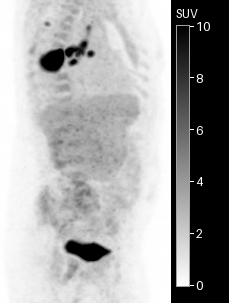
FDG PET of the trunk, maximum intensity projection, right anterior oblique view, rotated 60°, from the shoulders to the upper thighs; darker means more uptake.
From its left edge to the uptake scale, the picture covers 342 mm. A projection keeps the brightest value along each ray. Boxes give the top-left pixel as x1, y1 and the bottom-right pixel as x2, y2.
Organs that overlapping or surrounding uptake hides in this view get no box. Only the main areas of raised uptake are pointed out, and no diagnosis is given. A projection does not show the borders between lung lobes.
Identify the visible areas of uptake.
Organs that stand out:
Liver: x1=35 y1=89 x2=143 y2=185; projected value about SUV 3.1
Right kidney: x1=44 y1=119 x2=77 y2=174; peak SUV 5.7 in this picture
Left kidney: x1=71 y1=119 x2=113 y2=171; peak SUV 4.6 in this picture
Urinary bladder: x1=62 y1=238 x2=114 y2=263; peak over SUV 10, where the scale ends
Increased uptake in the chest, right of the midline covers x1=37 y1=48 x2=65 y2=74 (peak over SUV 10, where the scale ends). An area of increased uptake lies in the chest, right of the midline, covering x1=64 y1=23 x2=92 y2=67; peak over SUV 10, where the scale ends. There is a focus of increased uptake in the right lung field, in or next to the right upper lobe (peak SUV 5.9 in this picture), at x1=44 y1=20 x2=50 y2=26.
Further areas of uptake project over the abdomen or pelvis at x1=72 y1=197 x2=89 y2=213, x1=70 y1=180 x2=85 y2=191, x1=74 y1=188 x2=86 y2=197, x1=85 y1=187 x2=92 y2=197 and x1=69 y1=263 x2=77 y2=272; brightest of these: peak SUV 5.7 in this picture.